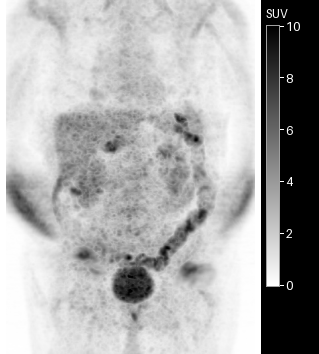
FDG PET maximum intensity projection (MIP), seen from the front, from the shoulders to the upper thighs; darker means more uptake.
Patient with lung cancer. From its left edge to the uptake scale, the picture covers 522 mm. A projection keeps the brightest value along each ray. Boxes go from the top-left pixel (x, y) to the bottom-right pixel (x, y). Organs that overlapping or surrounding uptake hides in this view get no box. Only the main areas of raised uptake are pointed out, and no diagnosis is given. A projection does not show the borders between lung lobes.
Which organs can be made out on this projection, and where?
[{"structure": "liver", "location": "(53, 102) to (150, 192)", "uptake": "projected value about SUV 3.7"}, {"structure": "left kidney", "location": "(154, 142) to (191, 201)", "uptake": "peak SUV 6.4 in this picture"}, {"structure": "right kidney", "location": "(72, 157) to (110, 215)", "uptake": "peak SUV 6.6 in this picture"}, {"structure": "urinary bladder", "location": "(109, 254) to (161, 309)", "uptake": "peak above SUV 10, the top of the scale"}]
Increased uptake in the lower chest or upper abdomen, left of the midline covers (171, 113) to (202, 147) (peak SUV 9.9 in this picture). Focal uptake over the liver, at (101, 135) to (125, 149): peak SUV 7.9 in this picture. Increased uptake in or next to an elbow, forearm or hand covers (6, 173) to (50, 236) (peak SUV 7.7 in this picture). A focus of increased uptake lies in or next to an elbow, forearm or hand, at (178, 260) to (202, 282); peak SUV 7.7 in this picture. An area of increased uptake lies in or next to an elbow, forearm or hand, covering (230, 179) to (253, 221); peak SUV 6.1 in this picture. An area of increased uptake lies over the liver, covering (56, 115) to (108, 142); peak SUV 5.8 in this picture.
Further increased uptake at (108, 247) to (133, 265), (92, 241) to (108, 260) and (192, 166) to (205, 182) (highest among them: peak SUV 9.8 in this picture) lies outside the named organs, though on this projection it may overlap them. There is also increased uptake at (149, 202) to (211, 270), (51, 155) to (79, 203) and (73, 245) to (98, 264) on this projection (highest among them: peak SUV 9.9 in this picture).